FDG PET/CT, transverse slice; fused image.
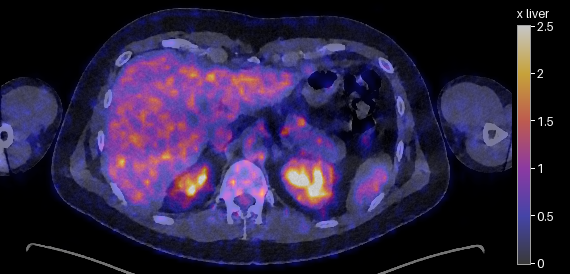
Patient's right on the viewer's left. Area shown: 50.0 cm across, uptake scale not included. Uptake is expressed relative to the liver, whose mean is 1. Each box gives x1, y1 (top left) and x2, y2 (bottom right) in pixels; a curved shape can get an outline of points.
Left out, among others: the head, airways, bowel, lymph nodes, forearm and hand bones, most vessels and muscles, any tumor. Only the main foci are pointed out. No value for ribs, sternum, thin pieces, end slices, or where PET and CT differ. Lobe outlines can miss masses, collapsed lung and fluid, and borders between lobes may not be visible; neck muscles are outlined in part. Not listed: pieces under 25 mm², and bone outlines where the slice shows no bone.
The slice passes through the abdomen.
The left adrenal gland is at x1=273 y1=147 x2=281 y2=157. Right adrenal gland: x1=212 y1=147 x2=221 y2=152. The left kidney is at x1=281 y1=159 x2=334 y2=207, mean uptake 2.0 times the liver's. Right kidney, x1=176 y1=167 x2=206 y2=197, mean uptake 2.0 times the liver's. Liver, x1=104 y1=50 x2=300 y2=210, mean uptake on this slice 1.0 times the whole liver's mean. Pancreas, x1=287 y1=113 x2=344 y2=161, mean uptake 0.7 times the liver's. The spleen is at x1=348 y1=159 x2=392 y2=209, mean uptake 0.8 times the liver's. Stomach, x1=302 y1=67 x2=340 y2=104, mean uptake 0.3 times the liver's. Aorta x1=241 y1=136 x2=263 y2=158: mean uptake 0.7 times the liver's. The inferior vena cava is at x1=212 y1=123 x2=231 y2=146, mean uptake 0.9 times the liver's. Portal and splenic vein at x1=204 y1=98 x2=217 y2=114. Left deep back muscles x1=251 y1=211 x2=313 y2=241: mean uptake 0.3 times the liver's. The right deep back muscles are at x1=180 y1=213 x2=240 y2=238, mean uptake 0.3 times the liver's. Left humerus, x1=484 y1=122 x2=507 y2=146, mean uptake 0.2 times the liver's. Right humerus x1=0 y1=124 x2=13 y2=146: mean uptake 0.2 times the liver's. Vertebra x1=219 y1=161 x2=268 y2=223: mean uptake 0.8 times the liver's. Right ribs at x1=115 y1=51 x2=131 y2=65 and x1=104 y1=90 x2=111 y2=107 and x1=98 y1=131 x2=103 y2=150 and x1=111 y1=183 x2=126 y2=204 and x1=154 y1=216 x2=173 y2=224. Left ribs at x1=378 y1=57 x2=393 y2=72 and x1=397 y1=97 x2=404 y2=113 and x1=397 y1=142 x2=402 y2=161 and x1=266 y1=192 x2=272 y2=202 and x1=368 y1=193 x2=384 y2=210 and x1=315 y1=220 x2=336 y2=227.
On PET there is increased uptake at x1=287 y1=169 x2=325 y2=197, in or next to the left kidney (peak above 2.5 times the liver's mean, the top of the scale). On PET there is increased uptake at x1=187 y1=181 x2=195 y2=194 and x1=197 y1=169 x2=205 y2=184, in or next to the right kidney (brightest of these: peak above 2.5 times the liver's mean, the top of the scale).